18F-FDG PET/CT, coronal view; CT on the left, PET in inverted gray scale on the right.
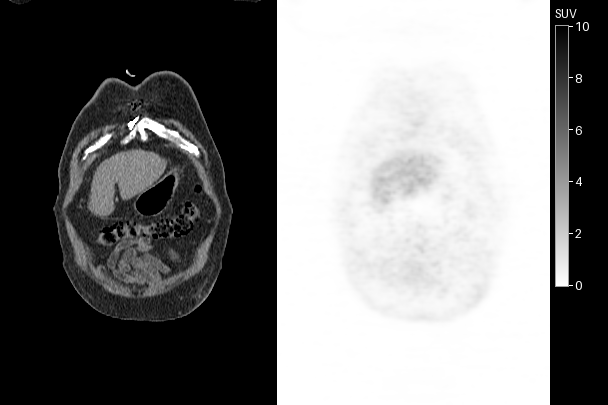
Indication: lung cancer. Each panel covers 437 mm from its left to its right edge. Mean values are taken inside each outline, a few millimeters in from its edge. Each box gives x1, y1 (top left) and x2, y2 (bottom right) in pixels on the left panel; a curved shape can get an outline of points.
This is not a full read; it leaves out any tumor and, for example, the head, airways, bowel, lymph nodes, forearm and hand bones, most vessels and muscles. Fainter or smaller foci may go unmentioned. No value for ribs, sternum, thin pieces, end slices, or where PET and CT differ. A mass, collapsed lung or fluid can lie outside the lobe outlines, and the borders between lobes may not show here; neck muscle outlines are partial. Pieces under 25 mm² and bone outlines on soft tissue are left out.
The plane lies in the front part of the trunk.
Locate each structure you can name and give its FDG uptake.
Liver, x1=87 y1=150 x2=166 y2=215, mean SUV 1.8. Stomach with its contents x1=133 y1=167 x2=179 y2=216: mean SUV 0.3. Sternum: x1=137 y1=120 x2=145 y2=128.